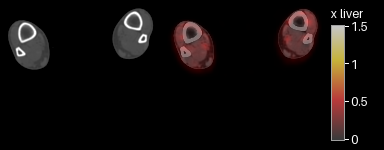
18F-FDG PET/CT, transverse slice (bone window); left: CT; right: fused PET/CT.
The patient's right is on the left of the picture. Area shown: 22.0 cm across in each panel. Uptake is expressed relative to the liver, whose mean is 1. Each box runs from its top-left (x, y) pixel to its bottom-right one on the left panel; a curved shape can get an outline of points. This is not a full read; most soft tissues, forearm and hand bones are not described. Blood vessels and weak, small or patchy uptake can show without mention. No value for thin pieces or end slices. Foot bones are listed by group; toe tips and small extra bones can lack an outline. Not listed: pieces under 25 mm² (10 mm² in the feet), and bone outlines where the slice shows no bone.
Lower legs.
Left fibula at (138, 33) to (146, 43). The right fibula is at (16, 46) to (25, 56). The left tibia is at (124, 11) to (142, 30), mean uptake 0.1 times the liver's. Right tibia, (18, 22) to (36, 43), mean uptake 0.1 times the liver's.